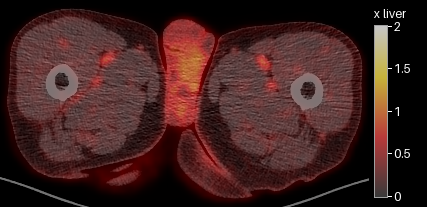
PET/CT with FDG, axial slice; PET fused with CT.
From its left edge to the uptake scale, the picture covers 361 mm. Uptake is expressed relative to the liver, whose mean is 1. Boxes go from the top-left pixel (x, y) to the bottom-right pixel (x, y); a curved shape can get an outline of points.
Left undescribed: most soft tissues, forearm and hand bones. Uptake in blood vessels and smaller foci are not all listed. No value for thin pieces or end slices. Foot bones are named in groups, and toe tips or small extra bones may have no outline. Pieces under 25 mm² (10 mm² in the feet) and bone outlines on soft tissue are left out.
Thighs.
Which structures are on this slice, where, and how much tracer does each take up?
Left gluteus maximus, (273, 139) to (312, 166), mean uptake 0.2 times the liver's. Right gluteus maximus at (50, 137) to (60, 146). The left femur is at (290, 73) to (323, 109), mean uptake 0.1 times the liver's. The right femur is at (45, 63) to (78, 101), mean uptake 0.1 times the liver's.